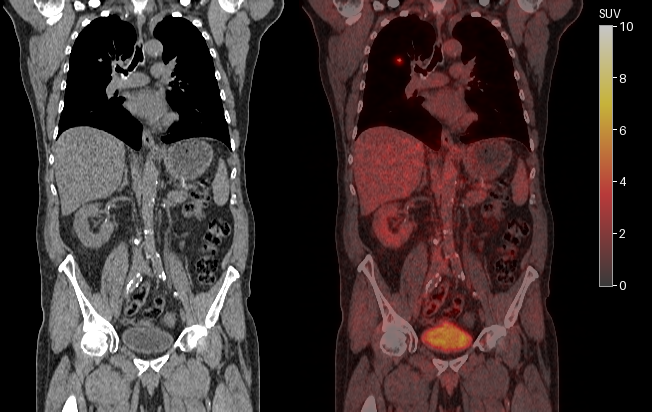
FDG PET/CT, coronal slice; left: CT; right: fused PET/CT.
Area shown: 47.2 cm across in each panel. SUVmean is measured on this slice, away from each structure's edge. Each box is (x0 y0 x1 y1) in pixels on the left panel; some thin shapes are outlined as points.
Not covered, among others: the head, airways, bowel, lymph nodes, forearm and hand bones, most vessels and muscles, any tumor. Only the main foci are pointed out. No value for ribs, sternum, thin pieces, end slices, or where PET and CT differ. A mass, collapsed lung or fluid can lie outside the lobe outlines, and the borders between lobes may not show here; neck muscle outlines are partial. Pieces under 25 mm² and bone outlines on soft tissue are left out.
The plane lies in the middle of the trunk.
On this slice:
- Right adrenal gland: (117 167 128 190)
- Urinary bladder: (122 326 172 353); peak SUV 6.4 in this picture
- Right kidney: (73 206 112 246); SUVmean 2.3, similar to the liver
- Liver: (54 127 123 214); SUVmean 2.1
- Left lower lobe: (161 97 229 147); SUVmean 0.4, well below the liver
- Right lower lobe: (58 82 140 147); SUVmean 0.4, well below the liver
- Right middle lobe: (90 82 107 98)
- Left upper lobe: (154 17 219 109); SUVmean 0.4, well below the liver
- Right upper lobe: (66 15 135 83); SUVmean 0.4, well below the liver
- Pancreas: (181 184 193 192)
- Spleen: (212 159 228 205); SUVmean 1.7, below the liver
- Stomach: (161 139 212 181); SUVmean 1.2, below the liver
- Myocardium: (163 112 177 128)
- Left atrium: (127 90 165 123); SUVmean 1.5, below the liver
- Aorta: (141 159 156 254) and (146 41 162 55); SUVmean 1.9, similar to the liver
- Left common iliac artery: (151 253 164 280); SUVmean 1.4, below the liver
- Left iliac artery: (173 292 179 297)
- Right iliac artery: (124 273 140 297)
- Right common iliac artery: (145 257 149 265)
- Left iliac vein: (141 262 151 274) and (180 309 184 321)
- Right iliac vein: (127 262 140 282) and (113 300 121 317); SUVmean 1.5, below the liver
- Inferior vena cava: (133 245 142 259)
- Pulmonary artery: (113 73 147 89) and (151 64 164 76); SUVmean 1.6, below the liver
- Left gluteus medius: (230 290 241 323); SUVmean 1.4
- Right gluteus medius: (49 273 67 338); SUVmean 1.2
- Left gluteus minimus: (221 290 235 329); SUVmean 0.9
- Right gluteus minimus: (66 281 79 329); SUVmean 1.1
- Left iliopsoas: outline 171,258 177,260 189,283 193,296 213,287 222,273 224,273 222,287 217,297 209,305 203,321 199,323 198,321 196,323 188,323 185,319 185,311 183,310 180,296 169,272 169,260 and (202 341 220 366); SUVmean 0.9
- Right iliopsoas: (77 245 126 319) and (77 358 91 374); SUVmean 1.0
- Left ilium: outline 229,266 234,268 238,276 232,281 224,294 215,323 210,327 206,327 205,318 223,287; SUVmean 1.0
- Left acetabulum and superior pubic ramus: (173 326 203 351); SUVmean 1.1
- Left pubic bone: (150 354 168 372); SUVmean 1.2
- Right ilium and acetabulum: outline 68,255 73,260 76,284 81,293 93,310 106,320 117,335 118,347 115,351 110,351 108,341 101,334 84,330 84,315 82,314 75,288 68,275 62,269 61,271 58,269; SUVmean 1.1
- Right pubic bone: (133 358 148 374); SUVmean 1.2
- Left clavicle: (180 0 189 5)
- Right clavicle: (89 0 98 6)
- Left femur: (198 337 204 345)
- Right femur: (80 330 106 355) and (62 395 76 411); SUVmean 0.6
- Left humerus: (218 0 243 12); SUVmean 0.5
- Right humerus: (34 0 63 16); SUVmean 0.5
- Right scapula: (46 13 61 23) and (74 2 83 8); SUVmean 1.0
- Vertebra: (131 0 146 10)
- Right ribs: (101 11 107 16) and (82 21 89 25) and (72 32 76 38) and (65 47 70 53) and (63 64 68 72) and (61 81 64 89) and (58 101 62 113) and (53 127 57 138) and (49 155 52 162) and (51 184 55 194)
- Left ribs: (172 11 181 16) and (192 21 201 25) and (202 32 208 38) and (209 49 215 57) and (215 71 219 80) and (220 90 224 100) and (224 110 229 123) and (230 139 234 149) and (230 169 235 177) and (230 195 235 203)
A focus of increased uptake lies in the right lung field, in or next to the right upper lobe, at (97 58 102 63); peak SUV 4.1 in this picture.